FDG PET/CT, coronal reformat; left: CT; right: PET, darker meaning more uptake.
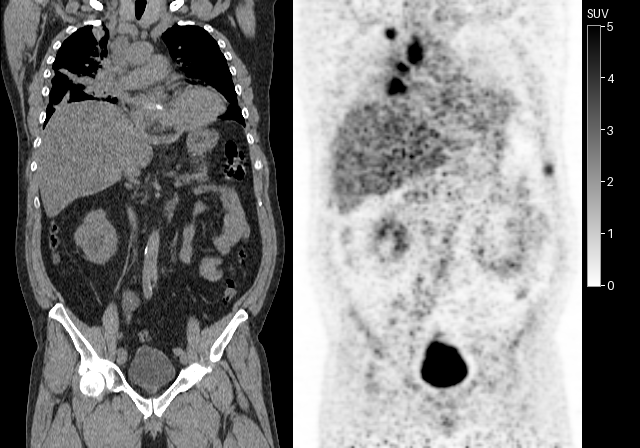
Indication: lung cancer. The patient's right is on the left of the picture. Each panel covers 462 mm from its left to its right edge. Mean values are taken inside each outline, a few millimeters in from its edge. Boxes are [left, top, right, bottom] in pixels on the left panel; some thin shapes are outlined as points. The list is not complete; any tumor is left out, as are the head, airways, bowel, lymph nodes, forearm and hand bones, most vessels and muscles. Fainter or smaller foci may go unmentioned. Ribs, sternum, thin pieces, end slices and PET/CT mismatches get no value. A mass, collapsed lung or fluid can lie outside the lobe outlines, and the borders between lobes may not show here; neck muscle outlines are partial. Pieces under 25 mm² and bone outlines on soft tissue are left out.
The plane lies in the middle of the trunk.
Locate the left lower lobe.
At [221, 105, 243, 125].
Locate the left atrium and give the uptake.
At [131, 92, 170, 121]; SUVmean 2.4.
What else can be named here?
Aorta: [143, 229, 158, 273] and [130, 43, 152, 63]; SUVmean 1.9
Right external iliac vein: [116, 349, 126, 363]; SUVmean 1.0
Left ribs: [178, 21, 193, 25] and [204, 24, 212, 31] and [218, 39, 224, 48] and [224, 52, 229, 59] and [230, 67, 234, 74] and [235, 84, 240, 95] and [242, 109, 247, 117] and [247, 135, 252, 141] and [255, 159, 260, 168]
Pulmonary artery: [116, 56, 167, 89]; SUVmean 1.8
Right kidney: [74, 208, 116, 263]; SUVmean 2.2
Right ribs: [84, 21, 99, 25] and [66, 26, 75, 33] and [53, 41, 59, 50] and [47, 56, 53, 63] and [44, 69, 48, 78] and [42, 86, 48, 95] and [39, 112, 45, 123] and [34, 139, 39, 145] and [31, 161, 36, 170] and [34, 197, 38, 207]
Right atrium: [132, 111, 143, 121]; SUVmean 2.0
Pancreas: [176, 171, 208, 183]; SUVmean 1.4
Right hip bone: outline 58,302 62,304 69,320 86,339 98,357 103,360 109,360 118,367 123,380 132,391 143,399 149,399 151,413 147,417 144,417 143,412 139,410 128,393 110,391 105,379 103,381 95,372 80,374 82,356 77,350 72,337 61,321 49,316 51,307; SUVmean 1.4
Urinary bladder: [128, 354, 174, 389]; peak above SUV 5, the top of the scale
Right iliopsoas: [68, 307, 117, 359] and [75, 399, 91, 421]; SUVmean 0.9
Right external iliac artery: [117, 347, 121, 351]
Left gluteus minimus: [228, 324, 243, 366]; SUVmean 1.1
Right common iliac artery: [143, 274, 151, 297]; SUVmean 1.2
Left ventricle: [166, 94, 215, 123]; SUVmean 2.0
Liver: [37, 101, 178, 216]; SUVmean 2.6
Left iliopsoas: [187, 311, 234, 359] and [211, 379, 231, 411]; SUVmean 0.8
Left ilium: outline 238,309 243,309 247,318 240,321 234,328 217,361 210,361 209,356 212,345 232,323; SUVmean 1.6
Right clavicle: [90, 0, 101, 8]
Inferior vena cava: [127, 206, 137, 241] and [131, 116, 145, 132] and [127, 167, 139, 175] and [132, 246, 137, 260]; SUVmean 2.2
Left common iliac artery: [150, 272, 156, 284]
Right iliac artery: [127, 315, 129, 320]
Left external iliac artery: [173, 347, 184, 353]
Right lower lobe: outline 58,86 63,88 65,86 66,89 57,102 51,103 50,106 53,111 44,125 51,88 57,88 and [70, 92, 91, 100] and [107, 99, 115, 102]
Right gluteus minimus: [55, 322, 74, 370]; SUVmean 0.8
Stomach: [185, 129, 217, 155]; SUVmean 1.9
Portal and splenic vein: [173, 180, 181, 186] and [130, 178, 138, 183]
Right upper lobe: [52, 26, 97, 80] and [99, 30, 107, 46] and [103, 49, 106, 53]; SUVmean 0.7
Myocardium: outline 185,86 204,86 217,92 223,101 222,113 214,121 200,128 174,130 166,126 166,124 196,124 207,118 216,108 215,99 206,93 190,93 189,95 174,98 177,90; SUVmean 1.9
Left clavicle: [170, 0, 182, 10]; SUVmean 0.6
Left hip bone: outline 194,362 204,369 200,380 195,381 184,391 176,393 170,399 160,417 155,415 154,399 169,389 181,369; SUVmean 1.4
Left upper lobe: [162, 24, 236, 106]; SUVmean 0.6
Right femur: [80, 371, 104, 396]; SUVmean 0.9
Right middle lobe: [51, 79, 67, 87] and [70, 84, 80, 93]
Right gluteus medius: [43, 332, 59, 380]; SUVmean 0.8
Left external iliac vein: [179, 352, 187, 363]
Left thyroid lobe: [140, 0, 158, 23]; SUVmean 1.7
Right thyroid lobe: [120, 0, 134, 20]; SUVmean 1.3
On PET there is increased uptake at [128, 341, 173, 387], in or next to the urinary bladder (peak above SUV 5, the top of the scale). On PET there is increased uptake at [88, 231, 90, 233] and [102, 232, 104, 235], in or next to the right kidney (brightest of these: peak SUV 4.2 in this picture).
There is a focus of increased uptake in the chest, right of the midline (peak above SUV 5, the top of the scale), at [93, 77, 113, 95]. A focus of increased uptake lies in the chest, right of the midline, at [102, 62, 115, 76]; peak above SUV 5, the top of the scale. Focal uptake in the chest, right of the midline, next to the aorta, at [113, 36, 129, 65]: peak above SUV 5, the top of the scale. There is a focus of increased uptake in the chest, right of the midline, next to the right upper lobe (peak above SUV 5, the top of the scale), at [93, 28, 101, 38].